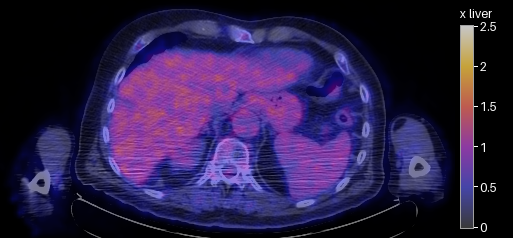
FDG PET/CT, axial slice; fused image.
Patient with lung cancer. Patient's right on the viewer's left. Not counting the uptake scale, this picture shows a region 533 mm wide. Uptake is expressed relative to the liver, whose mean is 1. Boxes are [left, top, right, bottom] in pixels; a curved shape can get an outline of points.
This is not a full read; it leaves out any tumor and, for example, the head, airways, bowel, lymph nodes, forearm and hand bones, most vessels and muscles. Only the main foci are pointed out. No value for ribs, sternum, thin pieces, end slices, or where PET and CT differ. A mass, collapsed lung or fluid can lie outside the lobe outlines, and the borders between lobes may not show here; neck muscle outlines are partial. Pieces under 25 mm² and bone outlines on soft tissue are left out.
Lower chest and upper abdomen.
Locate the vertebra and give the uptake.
At [210, 138, 248, 188]; mean uptake 0.7 times the liver's.
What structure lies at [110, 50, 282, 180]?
Liver, here 1.1 times the whole liver's mean.
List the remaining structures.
Left ribs: [341, 66, 347, 72] and [360, 85, 367, 101] and [362, 122, 368, 136] and [357, 151, 365, 163] and [248, 174, 262, 191] and [336, 177, 349, 190] and [296, 200, 314, 206]
Spleen: [274, 132, 350, 196]; mean uptake 0.8 times the liver's
Sternum: [233, 28, 257, 42]
Right humerus: [28, 171, 49, 193]; mean uptake 0.2 times the liver's
Right deep back muscles: [177, 186, 223, 208]; mean uptake 0.5 times the liver's
Aorta: [231, 110, 259, 137]; mean uptake 0.8 times the liver's
Left humerus: [409, 156, 429, 177]; mean uptake 0.2 times the liver's
Right kidney: [170, 141, 205, 169]; mean uptake 0.8 times the liver's
Right ventricle: [266, 49, 306, 69]; mean uptake 0.7 times the liver's
Left deep back muscles: [231, 190, 283, 214]; mean uptake 0.4 times the liver's
Stomach: [260, 93, 300, 132]; mean uptake 1.0 times the liver's
Right adrenal gland: [202, 124, 209, 133]
Right ribs: [115, 68, 124, 83] and [107, 99, 113, 111] and [103, 127, 108, 141] and [108, 157, 118, 173] and [197, 167, 211, 184] and [144, 189, 162, 197]
Inferior vena cava: [210, 102, 227, 114]
Right middle lobe: outline 171,33 183,34 182,40 155,52 128,72 143,48 161,35